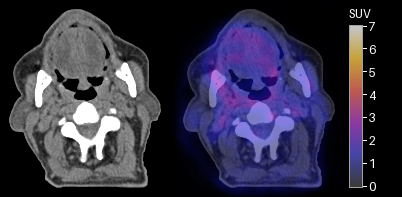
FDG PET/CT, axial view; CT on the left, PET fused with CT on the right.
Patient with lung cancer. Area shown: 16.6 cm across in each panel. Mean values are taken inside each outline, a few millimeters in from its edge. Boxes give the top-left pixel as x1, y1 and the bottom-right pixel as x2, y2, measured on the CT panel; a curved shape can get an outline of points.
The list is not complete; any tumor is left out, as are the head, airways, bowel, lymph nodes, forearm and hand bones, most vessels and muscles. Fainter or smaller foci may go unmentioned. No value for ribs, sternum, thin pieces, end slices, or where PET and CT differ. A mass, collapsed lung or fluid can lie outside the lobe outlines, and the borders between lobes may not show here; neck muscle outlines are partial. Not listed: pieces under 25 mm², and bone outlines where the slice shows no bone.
Level of the upper cervical spine.
| Structure | Location |
|---|---|
| cervical vertebrae (parts of two levels) | x1=75 y1=102 x2=96 y2=123 and outline 112,118 117,119 119,127 109,129 103,135 100,150 102,158 97,157 97,145 92,144 86,148 85,161 81,160 81,145 66,135 67,131 74,128 84,139 91,141 101,124 and x1=61 y1=122 x2=74 y2=135 |